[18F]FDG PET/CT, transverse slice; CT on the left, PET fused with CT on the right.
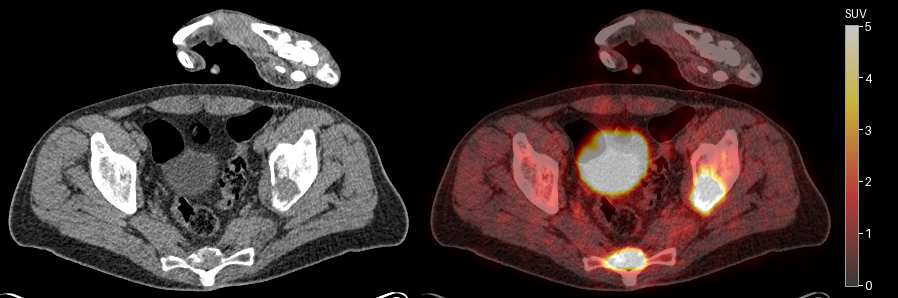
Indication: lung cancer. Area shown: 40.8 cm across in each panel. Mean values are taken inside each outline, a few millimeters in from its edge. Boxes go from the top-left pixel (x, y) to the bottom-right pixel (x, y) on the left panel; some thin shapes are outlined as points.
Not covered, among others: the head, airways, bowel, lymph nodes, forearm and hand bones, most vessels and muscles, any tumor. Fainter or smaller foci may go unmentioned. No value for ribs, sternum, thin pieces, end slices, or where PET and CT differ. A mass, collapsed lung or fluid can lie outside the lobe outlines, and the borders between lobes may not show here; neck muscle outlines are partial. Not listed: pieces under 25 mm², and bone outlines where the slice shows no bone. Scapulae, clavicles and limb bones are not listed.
Pelvis.
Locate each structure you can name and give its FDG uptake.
Left iliac artery: (265, 125) to (273, 135). The right iliac artery is at (131, 131) to (138, 138). Left iliac vein at (254, 131) to (267, 152). Right iliac vein: (137, 136) to (147, 150). Left deep back muscles: (225, 270) to (232, 275). Left gluteus maximus, outline (350, 208) (370, 208) (369, 218) (361, 226) (310, 239) (269, 263) (256, 263) (262, 251) (293, 228), SUVmean about 0.6. Right gluteus maximus, outline (40, 205) (66, 213) (73, 211) (127, 231) (155, 251) (161, 270) (151, 272) (130, 256) (62, 232) (39, 215), SUVmean about 0.7. Left gluteus medius, outline (348, 137) (359, 143) (364, 154) (372, 200) (370, 207) (331, 209) (296, 221) (294, 219) (303, 208) (333, 193) (342, 184) (345, 168) (339, 142), SUVmean about 0.7. Right gluteus medius, (33, 140) to (81, 212), SUVmean about 0.8. The left gluteus minimus is at outline (327, 131) (335, 139) (338, 172) (321, 195) (305, 202) (303, 199) (322, 169) (323, 134), SUVmean about 0.8. Right gluteus minimus outline (73, 134) (82, 139) (82, 167) (107, 206) (85, 195) (66, 175) (66, 142): SUVmean about 0.8. Left iliopsoas, (273, 110) to (322, 141), SUVmean about 0.9. The right iliopsoas is at (83, 117) to (135, 156), SUVmean about 0.8. The left hip bone is at (270, 130) to (316, 210), SUVmean about 1.6 outside the focus. The right hip bone is at (91, 133) to (135, 213), SUVmean about 1.4. Sacrum (162, 248) to (253, 286): SUVmean about 1.4 outside the focus.
There is a focus of increased uptake in the sacrum (peak over SUV 5, where the scale ends), at (183, 250) to (222, 268). There is a focus of increased uptake in the left hip bone (peak over SUV 5, where the scale ends), at (269, 171) to (301, 212).
Further areas of uptake in the abdomen or pelvis: (156, 133) to (224, 192); peak over SUV 5, where the scale ends.